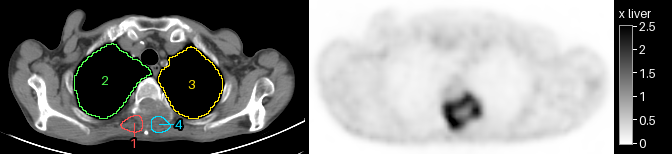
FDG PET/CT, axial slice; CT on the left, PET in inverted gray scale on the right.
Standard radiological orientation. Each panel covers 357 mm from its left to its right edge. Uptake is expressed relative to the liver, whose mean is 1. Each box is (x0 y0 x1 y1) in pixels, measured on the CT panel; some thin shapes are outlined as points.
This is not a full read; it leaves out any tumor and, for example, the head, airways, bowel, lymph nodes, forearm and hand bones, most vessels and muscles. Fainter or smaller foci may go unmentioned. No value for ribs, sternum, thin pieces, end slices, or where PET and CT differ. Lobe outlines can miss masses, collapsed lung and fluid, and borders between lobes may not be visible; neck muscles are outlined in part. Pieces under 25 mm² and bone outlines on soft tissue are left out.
The slice passes through the chest.
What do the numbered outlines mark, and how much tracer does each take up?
1: right paraspinal muscles
2: upper lobe of the right lung, about 0.2 x liver
3: upper lobe of the left lung, about 0.1 x liver
4: left paraspinal muscles
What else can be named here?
Left clavicle: (170 26 187 41)
Right clavicle: (124 26 137 39)
Left scapula: outline 262,78 269,79 274,87 272,93 261,100 267,113 263,126 251,129 252,122 247,113 230,119 228,123 216,127 212,125 238,113 250,98 255,83; about 0.3 x liver
Right scapula: outline 33,74 45,82 51,106 80,122 86,129 68,119 54,116 46,119 44,129 35,124 37,94 28,83 28,78; about 0.4 x liver
Sternum: (130 19 177 31)
Vertebrae (parts of two levels): (140 78 159 91) and outline 138,89 149,95 153,93 153,89 157,92 160,89 160,100 156,101 151,97 144,97 138,103 139,111 133,113 130,111 134,107
Right ribs: (87 32 110 54) and (67 78 72 93) and (75 109 93 121)
Left ribs: (197 44 217 64) and (221 86 228 101) and (162 94 165 99) and (189 114 215 124)
Focal uptake in the chest, near the midline, next to the spine and the upper lobe of the left lung, at (135 94 172 129): peak above the display maximum of 2.5 x liver.